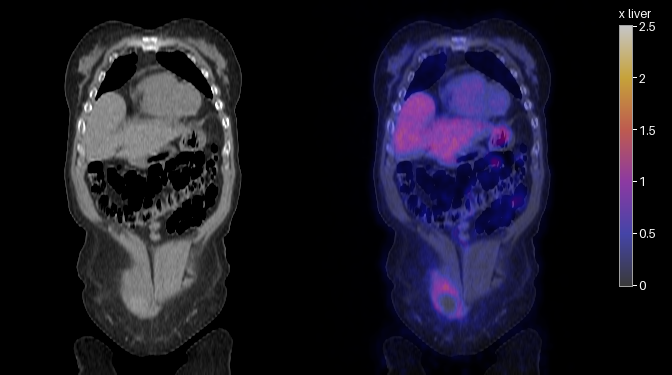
18F-FDG PET/CT, coronal slice; CT on the left, PET fused with CT on the right.
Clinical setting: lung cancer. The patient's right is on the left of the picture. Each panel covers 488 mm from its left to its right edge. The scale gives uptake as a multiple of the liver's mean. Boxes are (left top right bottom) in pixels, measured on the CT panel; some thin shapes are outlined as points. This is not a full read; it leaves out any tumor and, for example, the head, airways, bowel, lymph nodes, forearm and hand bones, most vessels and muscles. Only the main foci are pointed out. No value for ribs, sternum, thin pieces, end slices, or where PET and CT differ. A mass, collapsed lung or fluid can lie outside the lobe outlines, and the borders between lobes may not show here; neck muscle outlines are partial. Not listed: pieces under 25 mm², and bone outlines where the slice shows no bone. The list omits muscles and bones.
The plane lies in the front part of the trunk.
Structures:
Liver: (86 91 188 161); mean uptake on this slice 0.9 times the whole liver's mean
Right middle lobe: (98 72 131 96)
Left upper lobe: outline 157,53 183,53 189,62 193,62 194,68 200,72 207,86 210,87 211,96 206,96 203,90 199,90 198,86 195,86 186,77 182,77 177,71 172,71 171,68 166,68 165,65 162,65 162,62 157,58; mean uptake 0.2 times the liver's
Right upper lobe: (110 53 135 71)
Stomach: (131 144 177 168) and (179 128 205 152); mean uptake 0.6 times the liver's
Myocardium: (174 84 201 115)
Left ventricle: (181 91 196 111); mean uptake 0.6 times the liver's
Right ventricle: (139 72 181 118); mean uptake 0.6 times the liver's